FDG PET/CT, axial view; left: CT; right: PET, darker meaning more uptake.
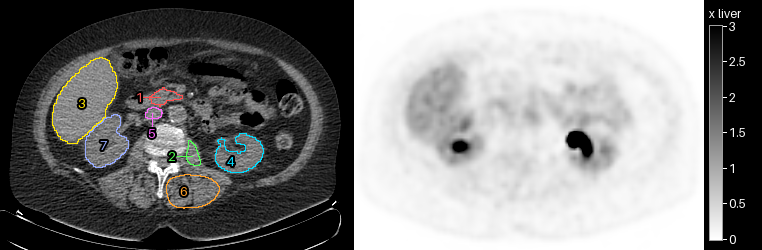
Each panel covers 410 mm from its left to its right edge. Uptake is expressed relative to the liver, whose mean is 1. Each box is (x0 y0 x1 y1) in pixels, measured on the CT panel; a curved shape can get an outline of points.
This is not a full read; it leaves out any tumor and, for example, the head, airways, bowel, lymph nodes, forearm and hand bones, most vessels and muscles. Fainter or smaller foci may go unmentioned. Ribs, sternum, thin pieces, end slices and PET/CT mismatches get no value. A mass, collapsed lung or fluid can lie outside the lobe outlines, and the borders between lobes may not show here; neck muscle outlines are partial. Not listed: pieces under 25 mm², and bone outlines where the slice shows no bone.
The slice passes through the abdomen.
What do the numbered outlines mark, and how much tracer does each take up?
1: pancreas, mean uptake 0.5 times the liver's
2: left psoas, mean uptake 0.2 times the liver's
3: liver, mean uptake on this slice 1.0 times the whole liver's mean
4: left kidney, mean uptake 1.2 times the liver's
5: inferior vena cava
6: left deep back muscles, mean uptake 0.3 times the liver's
7: right kidney, mean uptake 1.7 times the liver's
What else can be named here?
Gallbladder: (112 55 117 63)
Aorta: (168 104 187 123); mean uptake 0.9 times the liver's
Right deep back muscles: (102 173 155 206); mean uptake 0.3 times the liver's
Right psoas: (129 138 142 163)
Vertebrae (parts of two levels): (159 150 166 154) and (149 161 155 165) and (171 161 179 170) and outline 152,165 155,165 162,171 170,166 175,168 174,172 170,172 165,177 162,184 161,196 157,195 159,179 158,175 151,170
Right rib: (74 168 81 172)
On PET there is increased uptake at (212 131 238 158), in or next to the left kidney (peak over 3 x liver, where the scale ends). Increased uptake in or close to the right kidney lies at (98 140 115 152); peak over 3 x liver, where the scale ends.